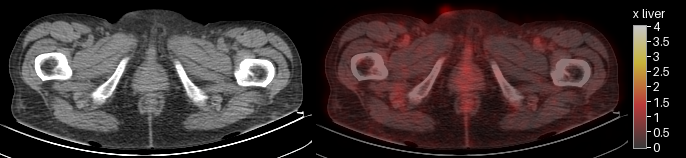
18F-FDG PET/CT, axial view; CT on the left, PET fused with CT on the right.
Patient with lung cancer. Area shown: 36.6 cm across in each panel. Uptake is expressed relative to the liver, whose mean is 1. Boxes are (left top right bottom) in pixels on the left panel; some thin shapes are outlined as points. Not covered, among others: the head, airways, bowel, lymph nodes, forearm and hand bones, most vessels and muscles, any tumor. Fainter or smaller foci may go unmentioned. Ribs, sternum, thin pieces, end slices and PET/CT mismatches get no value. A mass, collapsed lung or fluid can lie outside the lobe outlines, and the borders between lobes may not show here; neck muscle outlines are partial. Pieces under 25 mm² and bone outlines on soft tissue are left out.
The slice passes through the pelvis.
[{"structure": "left gluteus maximus", "location": "(186 93 262 130)", "uptake": "mean uptake 0.3 times the liver's"}, {"structure": "right gluteus maximus", "location": "(47 96 116 130)", "uptake": "mean uptake 0.4 times the liver's"}, {"structure": "left iliopsoas", "location": "(235 52 245 61)"}, {"structure": "left inferior pubic (ischiopubic) ramus and ischium", "location": "outline 176,62 205,97 203,100 196,102 188,95 175,67"}, {"structure": "right inferior pubic (ischiopubic) ramus and ischium", "location": "outline 126,58 124,68 111,94 103,101 95,100 92,94 112,76 121,61"}, {"structure": "left femur", "location": "(236 58 273 86)", "uptake": "mean uptake 0.3 times the liver's"}, {"structure": "right femur", "location": "(35 52 71 80)", "uptake": "mean uptake 0.5 times the liver's"}]